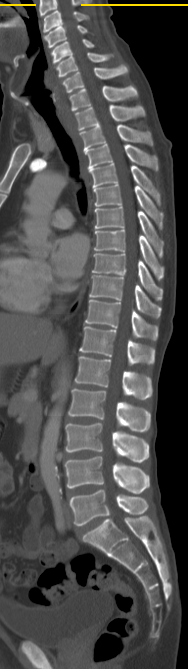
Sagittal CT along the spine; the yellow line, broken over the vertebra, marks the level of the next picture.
The line crosses the C2 vertebral body.
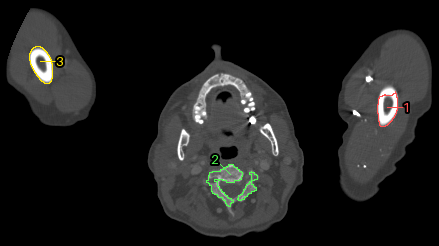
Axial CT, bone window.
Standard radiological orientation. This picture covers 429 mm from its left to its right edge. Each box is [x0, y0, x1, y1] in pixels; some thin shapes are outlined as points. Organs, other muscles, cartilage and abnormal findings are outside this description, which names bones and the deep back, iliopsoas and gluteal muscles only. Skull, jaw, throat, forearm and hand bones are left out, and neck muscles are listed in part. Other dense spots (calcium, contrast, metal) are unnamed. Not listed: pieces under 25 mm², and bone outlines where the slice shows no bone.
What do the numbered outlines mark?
1: left humerus
2: C2 vertebra
3: right humerus